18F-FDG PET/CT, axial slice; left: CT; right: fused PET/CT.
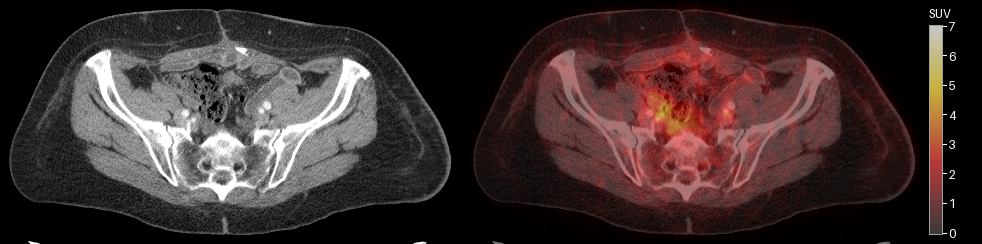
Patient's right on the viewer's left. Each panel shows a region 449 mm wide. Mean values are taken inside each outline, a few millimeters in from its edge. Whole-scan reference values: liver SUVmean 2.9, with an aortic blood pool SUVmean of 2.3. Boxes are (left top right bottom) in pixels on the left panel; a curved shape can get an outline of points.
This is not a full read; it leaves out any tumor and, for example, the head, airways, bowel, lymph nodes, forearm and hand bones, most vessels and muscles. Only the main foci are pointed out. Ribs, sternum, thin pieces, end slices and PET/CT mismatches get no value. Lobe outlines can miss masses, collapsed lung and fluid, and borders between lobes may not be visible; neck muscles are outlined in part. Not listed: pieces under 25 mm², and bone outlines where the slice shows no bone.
Pelvis.
The left iliac artery is at (263 101 271 109). Right iliac artery: (181 109 188 116). The left iliac vein is at (256 114 269 123). Right iliac vein at (173 114 185 122). Left deep back muscles at (232 189 252 203). Right deep back muscles (190 187 215 202): SUVmean about 1.1. Left gluteus maximus, outline 343,154 356,157 354,165 345,173 309,186 286,199 270,202 269,195 293,175, SUVmean about 0.7. Right gluteus maximus outline 89,147 108,150 159,175 182,195 182,202 170,202 134,183 104,173 87,160: SUVmean about 0.8. Left gluteus medius, outline 363,90 369,90 374,100 371,136 365,142 340,146 306,165 295,166 296,155 310,138 352,116, SUVmean about 0.8. The right gluteus medius is at (70 92 148 162), SUVmean about 0.7. Left gluteus minimus at (337 101 351 117). The right gluteus minimus is at outline 90,74 94,77 103,99 125,123 118,122 99,108 87,86 87,75. The left iliopsoas is at (269 69 340 123), SUVmean about 0.9. The right iliopsoas is at (113 72 179 120), SUVmean about 0.9. Left ilium outline 344,58 360,64 368,76 358,77 352,84 348,102 337,116 312,129 303,138 285,179 267,188 275,168 273,143 278,137 276,132 280,134 287,126 305,123 324,109 340,85: SUVmean about 1.1. Right ilium, outline 103,50 111,52 109,69 120,99 144,120 162,124 171,138 168,154 175,185 158,170 138,130 119,116 101,93 95,70 87,61, SUVmean about 1.1. The sacrum is at (170 127 275 200), SUVmean about 1.5.